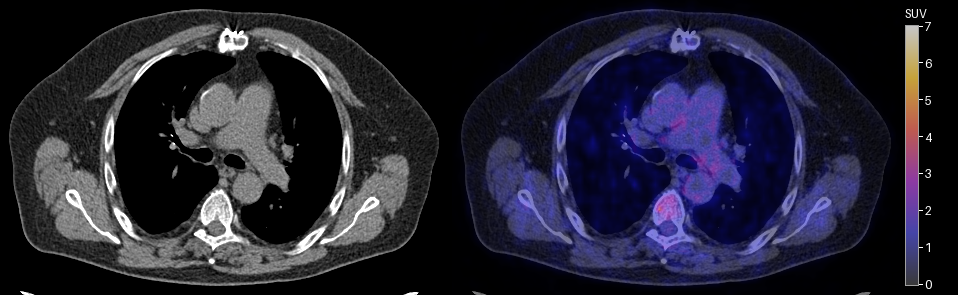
PET/CT with FDG, axial slice; left: CT; right: fused PET/CT.
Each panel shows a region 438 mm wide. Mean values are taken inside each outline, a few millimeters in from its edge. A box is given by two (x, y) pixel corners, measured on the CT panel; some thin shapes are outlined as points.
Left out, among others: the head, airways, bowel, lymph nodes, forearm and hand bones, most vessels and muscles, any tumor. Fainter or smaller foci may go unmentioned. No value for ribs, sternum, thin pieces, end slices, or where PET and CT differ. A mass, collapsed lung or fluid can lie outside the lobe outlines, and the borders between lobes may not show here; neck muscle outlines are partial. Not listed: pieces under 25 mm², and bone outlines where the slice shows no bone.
Chest.
Outlined structures:
- Left lower lobe: (242, 182)-(329, 243); SUVmean 0.6
- Right lower lobe: (122, 165)-(217, 232); SUVmean 0.6
- Left upper lobe: (258, 53)-(341, 196); SUVmean 0.6
- Right upper lobe: (115, 51)-(234, 187); SUVmean 0.6
- Aorta: (199, 85)-(234, 126) and (233, 171)-(263, 204); SUVmean 1.5
- Pulmonary artery: (212, 85)-(284, 183) and (187, 137)-(197, 143); SUVmean 1.5
- Left deep back muscles: (218, 244)-(255, 266); SUVmean 1.2
- Right deep back muscles: (172, 239)-(207, 258); SUVmean 0.8
- Left scapula: outline (370, 197) (374, 197) (378, 201) (374, 207) (361, 212) (353, 224) (334, 239) (321, 242) (323, 239) (336, 236) (345, 229) (352, 222) (364, 202)
- Right scapula: outline (72, 189) (78, 193) (92, 222) (102, 231) (115, 237) (118, 242) (99, 232) (83, 212) (68, 201) (66, 192)
- Sternum: (218, 30)-(247, 52)
- Vertebra: (195, 190)-(247, 247); SUVmean 2.2
- Right ribs: (131, 52)-(169, 84) and (105, 119)-(112, 152) and (105, 164)-(115, 193) and (115, 208)-(140, 240)
- Left ribs: (293, 51)-(331, 92) and (342, 136)-(349, 173) and (330, 188)-(343, 215) and (287, 227)-(323, 253)